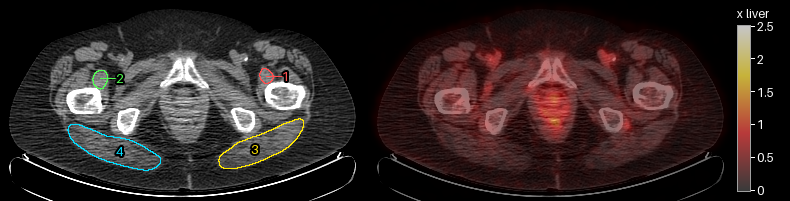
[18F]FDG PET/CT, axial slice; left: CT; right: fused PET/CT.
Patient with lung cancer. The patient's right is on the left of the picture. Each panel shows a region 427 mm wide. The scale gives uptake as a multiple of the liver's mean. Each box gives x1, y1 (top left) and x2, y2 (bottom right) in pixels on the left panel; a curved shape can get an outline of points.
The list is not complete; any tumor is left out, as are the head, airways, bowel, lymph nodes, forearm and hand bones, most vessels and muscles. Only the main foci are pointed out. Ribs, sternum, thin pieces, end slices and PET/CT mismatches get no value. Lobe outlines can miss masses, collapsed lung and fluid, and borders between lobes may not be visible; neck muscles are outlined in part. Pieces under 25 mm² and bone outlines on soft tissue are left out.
Pelvic level.
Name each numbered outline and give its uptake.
1: left iliopsoas
2: right iliopsoas, mean uptake 0.3 times the liver's
3: left gluteus maximus, mean uptake 0.2 times the liver's
4: right gluteus maximus, mean uptake 0.2 times the liver's
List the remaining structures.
Left ischium: x1=231 y1=107 x2=254 y2=132; mean uptake 0.3 times the liver's
Left pubic bone: x1=184 y1=57 x2=208 y2=91
Right ischium: x1=117 y1=108 x2=138 y2=134; mean uptake 0.4 times the liver's
Right pubic bone: x1=160 y1=57 x2=183 y2=89
Left femur: x1=265 y1=81 x2=305 y2=109; mean uptake 0.3 times the liver's
Right femur: x1=66 y1=87 x2=101 y2=114; mean uptake 0.4 times the liver's